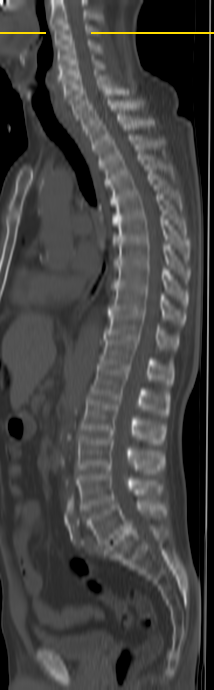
The yellow line on this side view shows where the following axial slice lies.
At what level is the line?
Level: C3.
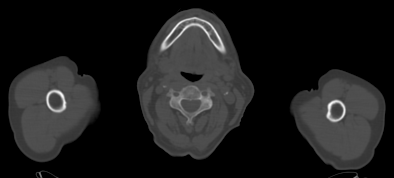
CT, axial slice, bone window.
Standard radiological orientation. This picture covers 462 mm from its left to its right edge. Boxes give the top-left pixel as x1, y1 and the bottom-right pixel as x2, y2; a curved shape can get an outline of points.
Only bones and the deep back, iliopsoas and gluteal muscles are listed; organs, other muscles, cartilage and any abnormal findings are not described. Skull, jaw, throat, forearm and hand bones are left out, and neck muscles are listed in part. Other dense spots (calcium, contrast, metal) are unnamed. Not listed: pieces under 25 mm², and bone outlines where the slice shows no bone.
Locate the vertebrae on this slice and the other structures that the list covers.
On this slice:
- C3 vertebra: x1=167 y1=85 x2=213 y2=124
- Left humerus: x1=326 y1=98 x2=345 y2=122
- Right humerus: x1=45 y1=88 x2=66 y2=112